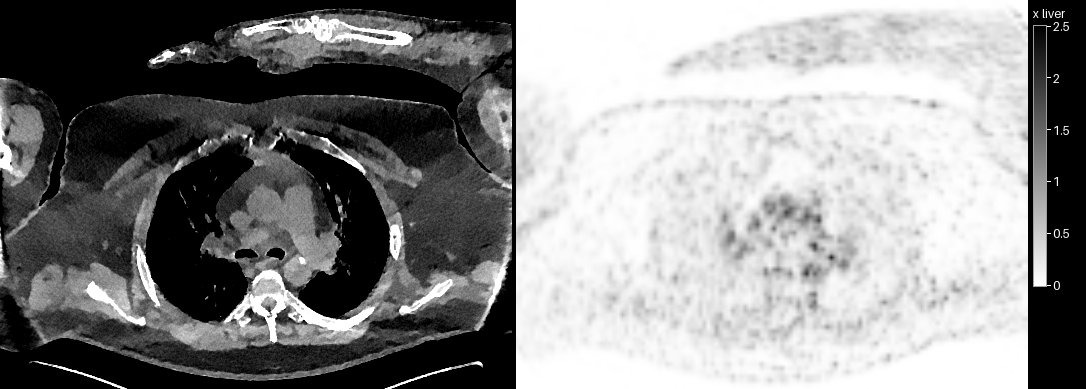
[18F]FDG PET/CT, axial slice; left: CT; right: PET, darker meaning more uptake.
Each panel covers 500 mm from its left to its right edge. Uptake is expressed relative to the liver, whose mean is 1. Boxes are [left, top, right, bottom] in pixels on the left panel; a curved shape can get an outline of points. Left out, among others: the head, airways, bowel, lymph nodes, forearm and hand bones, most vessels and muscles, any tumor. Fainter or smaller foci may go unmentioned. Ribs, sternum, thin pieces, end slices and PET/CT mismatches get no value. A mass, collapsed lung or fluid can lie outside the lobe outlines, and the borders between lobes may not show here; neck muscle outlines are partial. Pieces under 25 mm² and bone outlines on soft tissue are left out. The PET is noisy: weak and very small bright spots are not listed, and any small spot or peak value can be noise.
Chest.
| Structure | Location | Uptake |
|---|---|---|
| left lower lobe | [299, 276, 375, 317] | mean uptake 0.1 times the liver's |
| right lower lobe | [152, 261, 246, 321] | mean uptake 0.2 times the liver's |
| left upper lobe | [292, 149, 389, 283] | mean uptake 0.2 times the liver's |
| right upper lobe | [146, 152, 251, 270] | mean uptake 0.2 times the liver's |
| aorta | [247, 187, 280, 221] and [284, 258, 311, 286] | mean uptake 1.0 times the liver's |
| pulmonary artery | outline 294,185 305,186 307,190 311,229 327,253 327,264 320,269 314,269 303,258 288,230 277,230 267,241 257,244 243,242 249,231 274,228 278,224 283,212 284,193 | mean uptake 0.8 times the liver's |
| left deep back muscles | [277, 317, 313, 339] | mean uptake 0.3 times the liver's |
| right deep back muscles | [231, 319, 267, 341] | mean uptake 0.4 times the liver's |
| right humerus | [0, 133, 9, 166] | - |
| left scapula | outline 448,279 452,279 452,284 441,297 433,298 412,312 402,310 405,305 412,305 423,299 436,285 | - |
| right scapula | outline 89,284 94,284 103,291 123,313 142,318 143,323 126,320 105,301 93,300 87,294 86,288 | - |
| vertebrae (parts of two levels) | outline 259,276 258,289 280,293 284,304 297,311 301,321 292,320 279,310 272,315 256,313 251,321 239,326 238,322 253,307 255,295 252,288 and [269, 319, 277, 341] | - |
| right ribs | [174, 162, 180, 170] and outline 138,246 153,282 154,295 159,306 151,298 141,279 137,261 and [223, 294, 252, 324] | - |
| left ribs | outline 325,139 359,163 365,172 361,172 344,159 324,152 328,149 328,143 and [391, 225, 400, 259] and outline 287,291 310,310 329,319 347,320 361,311 371,310 347,329 329,329 303,318 287,302 | - |